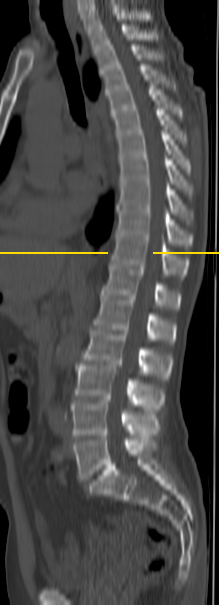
Sagittal CT along the spine; the yellow line, broken over the vertebra, marks the level of the next picture.
The slice is at T11.
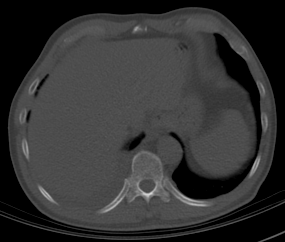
Transverse CT slice, bone window.
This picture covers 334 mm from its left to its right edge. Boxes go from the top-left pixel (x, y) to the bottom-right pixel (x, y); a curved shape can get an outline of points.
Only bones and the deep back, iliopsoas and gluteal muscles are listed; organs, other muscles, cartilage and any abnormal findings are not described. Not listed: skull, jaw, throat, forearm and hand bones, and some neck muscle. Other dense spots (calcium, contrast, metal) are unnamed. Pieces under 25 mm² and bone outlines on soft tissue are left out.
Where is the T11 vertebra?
At (127, 152) to (169, 202).
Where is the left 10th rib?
At (249, 156) to (260, 177).
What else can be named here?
Right 8th rib: (19, 109) to (26, 123)
Right 10th rib: (38, 186) to (56, 204)
Left 9th rib: (261, 114) to (266, 131)
Right 11th rib: outline (126, 179) (129, 183) (129, 188) (124, 197) (108, 211) (98, 212) (119, 194)
Right deep back muscles: (108, 199) to (144, 219)
Left 8th rib: (257, 81) to (264, 96)
Left 11th rib: outline (165, 178) (185, 197) (209, 202) (209, 205) (196, 206) (183, 202) (164, 186) (163, 181)
Left deep back muscles: (151, 200) to (194, 218)
Right 9th rib: (22, 140) to (28, 159)
Right 7th rib: (28, 79) to (38, 94)
Left 7th rib: (238, 47) to (247, 58)